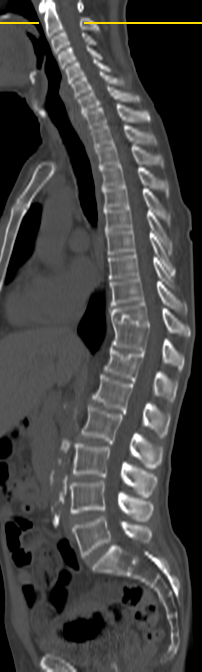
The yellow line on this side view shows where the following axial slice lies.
The line crosses the C2 vertebral body.
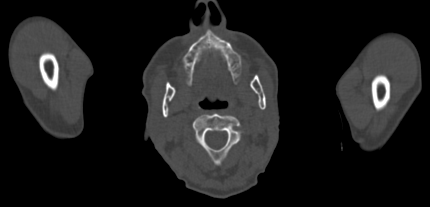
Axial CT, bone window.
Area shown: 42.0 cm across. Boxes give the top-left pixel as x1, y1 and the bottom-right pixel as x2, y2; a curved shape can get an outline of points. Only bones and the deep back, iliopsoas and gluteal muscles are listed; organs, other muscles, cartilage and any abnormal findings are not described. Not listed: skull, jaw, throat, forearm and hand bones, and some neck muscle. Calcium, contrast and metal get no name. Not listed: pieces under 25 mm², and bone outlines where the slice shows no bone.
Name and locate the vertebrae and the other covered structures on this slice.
C2 vertebra at x1=193 y1=114 x2=240 y2=164. Left humerus at x1=371 y1=73 x2=390 y2=110. The right humerus is at x1=39 y1=50 x2=58 y2=90.